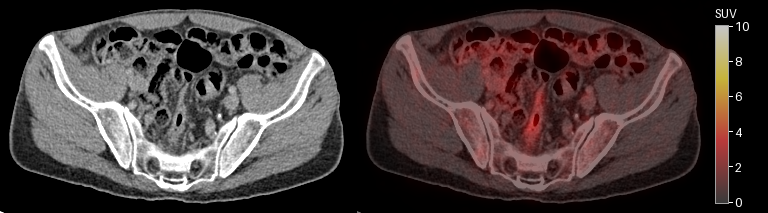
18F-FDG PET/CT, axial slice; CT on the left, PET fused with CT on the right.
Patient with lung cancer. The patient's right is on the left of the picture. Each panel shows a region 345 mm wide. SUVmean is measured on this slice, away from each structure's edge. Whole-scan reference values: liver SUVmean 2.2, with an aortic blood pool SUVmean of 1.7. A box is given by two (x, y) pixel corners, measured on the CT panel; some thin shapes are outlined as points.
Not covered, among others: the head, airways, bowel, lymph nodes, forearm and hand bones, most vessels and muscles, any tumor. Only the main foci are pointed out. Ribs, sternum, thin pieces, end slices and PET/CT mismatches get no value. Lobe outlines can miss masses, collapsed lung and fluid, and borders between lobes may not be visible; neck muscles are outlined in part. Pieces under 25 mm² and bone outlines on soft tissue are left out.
Pelvic level.
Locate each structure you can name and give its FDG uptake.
Anatomy and uptake:
- Left iliac artery: (229, 86)-(236, 92)
- Right iliac artery: (126, 67)-(133, 77)
- Left iliac vein: (225, 93)-(239, 108)
- Right iliac vein: (129, 76)-(144, 89)
- Left gluteus maximus: outline (311, 143) (316, 144) (316, 151) (304, 162) (226, 188) (226, 181) (257, 161); SUVmean 0.6
- Right gluteus maximus: outline (34, 121) (71, 146) (122, 167) (130, 182) (118, 182) (52, 156) (32, 136); SUVmean 0.5
- Left gluteus medius: outline (328, 84) (334, 90) (334, 105) (321, 131) (259, 156) (255, 154) (269, 133) (313, 109); SUVmean 0.5
- Right gluteus medius: outline (29, 70) (37, 73) (45, 89) (61, 106) (94, 127) (102, 140) (97, 148) (80, 145) (38, 119) (26, 91); SUVmean 0.6
- Left gluteus minimus: outline (318, 73) (324, 76) (324, 83) (313, 106) (301, 117) (271, 129) (272, 124) (302, 105); SUVmean 0.6
- Right gluteus minimus: outline (41, 56) (45, 56) (48, 61) (54, 82) (63, 94) (85, 110) (87, 115) (64, 105) (46, 89) (40, 68); SUVmean 0.8
- Left iliopsoas: (237, 60)-(307, 112); SUVmean 0.7
- Right iliopsoas: (63, 52)-(125, 100); SUVmean 0.8
- Left ilium: outline (312, 53) (321, 56) (324, 66) (311, 78) (301, 105) (282, 119) (269, 123) (247, 156) (230, 174) (220, 176) (221, 150) (234, 132) (238, 118) (245, 113) (270, 112) (284, 103) (302, 77); SUVmean 1.1
- Right ilium: outline (48, 35) (53, 36) (63, 69) (75, 87) (95, 101) (114, 101) (124, 109) (122, 115) (131, 143) (131, 157) (127, 163) (121, 165) (118, 162) (92, 112) (64, 94) (58, 85) (49, 56) (38, 46); SUVmean 1.2
- Sacrum: outline (126, 112) (136, 118) (142, 137) (171, 157) (184, 157) (211, 146) (221, 127) (233, 121) (234, 126) (219, 149) (216, 176) (213, 180) (198, 180) (185, 189) (174, 189) (171, 186) (163, 188) (144, 174) (134, 172) (134, 140); SUVmean 1.0